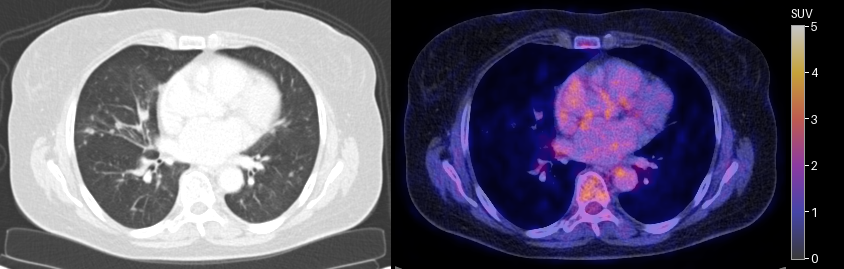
[18F]FDG PET/CT, transverse slice (lung window); left: CT; right: fused PET/CT.
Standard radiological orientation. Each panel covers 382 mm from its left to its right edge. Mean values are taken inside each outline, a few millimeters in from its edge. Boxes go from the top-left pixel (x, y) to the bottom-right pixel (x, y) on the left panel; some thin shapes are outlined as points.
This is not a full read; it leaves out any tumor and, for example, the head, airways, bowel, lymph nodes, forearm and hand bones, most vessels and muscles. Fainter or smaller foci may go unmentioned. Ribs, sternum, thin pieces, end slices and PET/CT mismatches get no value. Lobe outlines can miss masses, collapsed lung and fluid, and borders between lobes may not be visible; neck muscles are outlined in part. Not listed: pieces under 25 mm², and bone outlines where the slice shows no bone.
The slice passes through the chest.
[{"structure": "left lower lobe", "location": "(224, 140) to (317, 222)", "uptake": "SUVmean 0.6"}, {"structure": "right lower lobe", "location": "(77, 149) to (188, 228)", "uptake": "SUVmean 0.5"}, {"structure": "right middle lobe", "location": "(74, 48) to (200, 154)", "uptake": "SUVmean 0.5"}, {"structure": "left upper lobe", "location": "outline (248, 46) (279, 55) (305, 78) (316, 100) (317, 147) (299, 140) (281, 139) (257, 150) (249, 150) (249, 146) (274, 124) (280, 108) (280, 92) (270, 77) (233, 57) (217, 53) (220, 49)", "uptake": "SUVmean 0.4"}, {"structure": "right upper lobe", "location": "outline (134, 45) (159, 46) (171, 51) (196, 50) (189, 57) (172, 54) (170, 51) (138, 50) (137, 48) (129, 47)"}, {"structure": "myocardium", "location": "(229, 78) to (279, 134)", "uptake": "SUVmean 1.5"}, {"structure": "left atrium", "location": "(177, 120) to (245, 164)", "uptake": "SUVmean 1.8"}, {"structure": "right atrium", "location": "(158, 74) to (183, 124)", "uptake": "SUVmean 2.1"}, {"structure": "left ventricle", "location": "(251, 95) to (263, 116)"}, {"structure": "right ventricle", "location": "(194, 60) to (250, 99)", "uptake": "SUVmean 1.6"}, {"structure": "aorta", "location": "(171, 83) to (214, 116) and (218, 168) to (242, 191)", "uptake": "SUVmean 2.0"}, {"structure": "left deep back muscles", "location": "(206, 223) to (237, 239)", "uptake": "SUVmean 1.0"}, {"structure": "right deep back muscles", "location": "(164, 225) to (196, 241)", "uptake": "SUVmean 1.0"}, {"structure": "left scapula", "location": "(308, 163) to (342, 207)"}, {"structure": "right scapula", "location": "(48, 162) to (80, 205)"}, {"structure": "sternum", "location": "(179, 37) to (204, 48)"}, {"structure": "vertebrae (parts of two levels)", "location": "(169, 172) to (227, 231) and (197, 223) to (203, 234)", "uptake": "SUVmean 2.5"}, {"structure": "right ribs", "location": "(66, 105) to (74, 154) and (81, 188) to (105, 221) and (132, 220) to (170, 236)"}, {"structure": "left ribs", "location": "(318, 100) to (325, 144) and (298, 175) to (314, 207) and (248, 218) to (282, 233)"}]